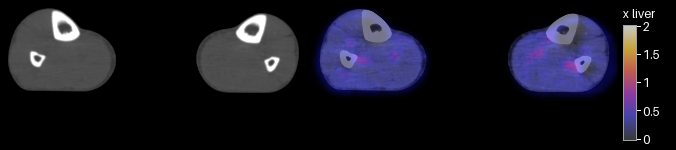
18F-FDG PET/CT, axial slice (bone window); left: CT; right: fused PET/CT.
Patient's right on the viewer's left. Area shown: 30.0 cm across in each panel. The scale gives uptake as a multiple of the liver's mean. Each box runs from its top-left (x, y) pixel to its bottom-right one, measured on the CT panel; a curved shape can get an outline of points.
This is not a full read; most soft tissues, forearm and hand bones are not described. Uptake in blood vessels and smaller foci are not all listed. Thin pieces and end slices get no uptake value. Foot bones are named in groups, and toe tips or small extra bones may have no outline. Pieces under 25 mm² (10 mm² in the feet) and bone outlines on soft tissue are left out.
The slice passes through the lower legs.
The left fibula is at (264, 56) to (279, 72). The right fibula is at (29, 50) to (45, 67). Left tibia (236, 14) to (267, 44): about 0.2 x liver. Right tibia (50, 10) to (79, 42): about 0.1 x liver.